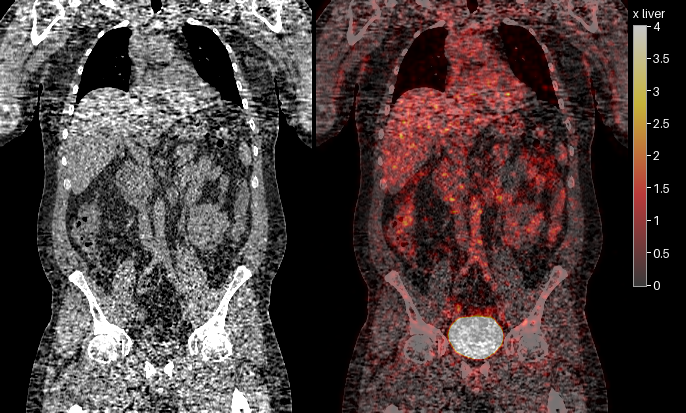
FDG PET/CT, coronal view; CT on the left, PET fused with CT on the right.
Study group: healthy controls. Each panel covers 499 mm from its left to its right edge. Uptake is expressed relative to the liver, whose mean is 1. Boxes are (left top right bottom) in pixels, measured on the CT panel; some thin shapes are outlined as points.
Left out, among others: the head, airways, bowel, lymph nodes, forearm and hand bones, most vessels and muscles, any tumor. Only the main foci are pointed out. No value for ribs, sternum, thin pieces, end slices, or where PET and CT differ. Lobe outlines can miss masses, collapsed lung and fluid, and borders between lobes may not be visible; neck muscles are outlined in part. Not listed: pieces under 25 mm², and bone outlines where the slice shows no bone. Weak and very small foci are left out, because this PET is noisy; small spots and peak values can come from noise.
The plane lies in the middle of the trunk.
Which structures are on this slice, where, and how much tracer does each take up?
Outlined structures:
- Urinary bladder: (140 338 179 353); peak above 4 times the liver's mean, the top of the scale
- Liver: (66 89 179 195); here 1.0 times the whole liver's mean
- Right lower lobe: (77 95 83 102)
- Right middle lobe: (77 67 129 96); mean uptake 0.2 times the liver's
- Left upper lobe: (182 26 242 106); mean uptake 0.2 times the liver's
- Right upper lobe: (83 29 130 69); mean uptake 0.2 times the liver's
- Pancreas: (133 163 151 194) and (175 145 196 162); mean uptake 0.7 times the liver's
- Spleen: (239 144 251 166); mean uptake 0.6 times the liver's
- Stomach: (175 117 209 141); mean uptake 0.6 times the liver's
- Left thyroid lobe: (161 0 169 12)
- Right thyroid lobe: (145 3 151 15)
- Myocardium: outline 183,73 196,73 210,86 210,96 207,102 199,109 191,110 190,112 172,109 168,102 170,100 172,103 179,105 193,104 202,96 202,88 199,83 183,77; mean uptake 0.8 times the liver's
- Left atrium: (147 69 181 97); mean uptake 1.2 times the liver's
- Right atrium: (133 75 158 103); mean uptake 0.9 times the liver's
- Left ventricle: (169 78 201 104); mean uptake 0.9 times the liver's
- Aorta: (152 199 165 242) and (143 35 167 58); mean uptake 1.0 times the liver's
- Left iliac artery: outline 163,243 165,243 168,250 171,267 180,286 179,293 169,279 163,258 and (182 302 187 308); mean uptake 1.0 times the liver's
- Right iliac artery: outline 157,248 156,264 150,273 146,274 140,283 138,283 141,274 153,257 and (130 300 135 307)
- Left iliac vein: (182 308 189 321)
- Left common iliac vein: (157 252 161 261)
- Right iliac vein: (129 308 134 320)
- Inferior vena cava: (138 211 151 242)
- Portal and splenic vein: outline 129,138 136,148 145,152 148,164 138,162 128,149 117,141 117,139 and (175 160 184 167); mean uptake 0.8 times the liver's
- Pulmonary artery: (154 44 174 61); mean uptake 0.7 times the liver's
- Left gluteus medius: (236 283 259 342); mean uptake 0.2 times the liver's
- Right gluteus medius: (55 296 76 340); mean uptake 0.2 times the liver's
- Left gluteus minimus: (228 294 243 345); mean uptake 0.2 times the liver's
- Right gluteus minimus: (74 289 88 330); mean uptake 0.3 times the liver's
- Left iliopsoas: (177 250 234 326) and (226 371 229 378); mean uptake 0.2 times the liver's
- Right iliopsoas: (87 261 134 326) and (82 366 95 381); mean uptake 0.2 times the liver's
- Left ilium and acetabulum: outline 240,265 243,265 249,271 250,276 229,297 223,322 223,331 220,334 210,334 203,342 197,342 196,353 191,355 188,350 188,338 196,328 212,317 221,300 228,292 236,269; mean uptake 0.5 times the liver's
- Left pubic bone: (163 362 172 377)
- Right ilium and acetabulum: outline 74,271 81,272 97,307 106,320 110,324 121,328 128,335 131,341 131,349 126,355 122,355 121,347 110,340 109,337 100,337 94,334 94,319 88,299 83,291 68,277; mean uptake 0.5 times the liver's
- Right pubic bone: (145 360 154 377)
- Left clavicle: (200 0 211 3)
- Right clavicle: (100 0 113 6)
- Left femur: (201 334 231 361) and (231 388 249 412); mean uptake 0.2 times the liver's
- Right femur: (87 335 116 362) and (68 404 81 412); mean uptake 0.2 times the liver's
- Left humerus: (252 0 281 31); mean uptake 0.4 times the liver's
- Right humerus: (30 0 63 44); mean uptake 0.3 times the liver's
- Left scapula: (236 0 244 3)
- Right scapula: (68 0 79 6)
- Right ribs: (115 21 128 28) and (97 31 103 37) and (86 48 91 55) and (77 66 82 74) and (73 85 76 93) and (68 105 73 113) and (63 130 67 138) and (62 157 64 164) and (63 180 69 188)
- Left ribs: (188 19 201 24) and (213 29 217 34) and (226 44 231 52) and (232 63 236 71) and (236 81 241 90) and (242 100 246 107) and (249 120 253 129) and (254 146 256 154) and (251 177 257 186)
Increased uptake in or close to the urinary bladder lies at (131 315 186 358); peak above 4 times the liver's mean, the top of the scale. The bladder's uptake reaches beyond its CT outline.